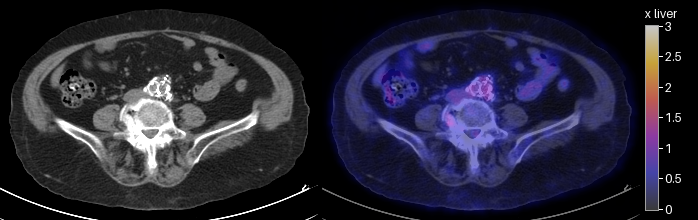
18F-FDG PET/CT, axial view; CT on the left, PET fused with CT on the right.
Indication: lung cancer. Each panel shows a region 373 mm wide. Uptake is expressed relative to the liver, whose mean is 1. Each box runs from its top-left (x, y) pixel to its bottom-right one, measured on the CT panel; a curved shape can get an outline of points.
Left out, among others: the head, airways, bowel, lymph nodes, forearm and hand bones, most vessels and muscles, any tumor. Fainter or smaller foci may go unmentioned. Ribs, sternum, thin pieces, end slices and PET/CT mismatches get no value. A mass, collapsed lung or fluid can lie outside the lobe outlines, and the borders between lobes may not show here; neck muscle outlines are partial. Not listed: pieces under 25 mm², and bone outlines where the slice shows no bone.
Level of the iliac crests.
[{"structure": "liver", "location": "(50, 65) to (63, 87)"}, {"structure": "left common iliac artery", "location": "(157, 83) to (172, 100)"}, {"structure": "right common iliac artery", "location": "(144, 82) to (158, 94)"}, {"structure": "right common iliac vein", "location": "(126, 90) to (141, 100)"}, {"structure": "left deep back muscles", "location": "(158, 150) to (187, 184)", "uptake": "mean uptake 0.3 times the liver's"}, {"structure": "right deep back muscles", "location": "(103, 146) to (145, 183)", "uptake": "mean uptake 0.3 times the liver's"}, {"structure": "left gluteus medius", "location": "(204, 133) to (250, 157)", "uptake": "mean uptake 0.2 times the liver's"}, {"structure": "left psoas", "location": "(180, 105) to (203, 126)", "uptake": "mean uptake 0.3 times the liver's"}, {"structure": "right psoas", "location": "(94, 105) to (117, 130)", "uptake": "mean uptake 0.4 times the liver's"}, {"structure": "left ilium", "location": "outline (254, 112) (257, 118) (253, 125) (217, 139) (204, 149) (196, 162) (192, 164) (189, 161) (187, 153) (197, 138) (236, 123)", "uptake": "mean uptake 0.5 times the liver's"}, {"structure": "right ilium", "location": "outline (56, 119) (97, 138) (102, 147) (99, 156) (88, 144) (62, 129)"}, {"structure": "vertebrae (parts of two levels)", "location": "outline (142, 99) (164, 104) (170, 111) (174, 126) (185, 134) (181, 138) (172, 138) (162, 143) (158, 141) (154, 145) (153, 168) (150, 168) (149, 154) (143, 140) (139, 139) (132, 144) (114, 134) (127, 128) (126, 121) (135, 115) (137, 111) (134, 107) and (135, 140) to (145, 149) and (157, 142) to (162, 146)", "uptake": "mean uptake 0.5 times the liver's"}]